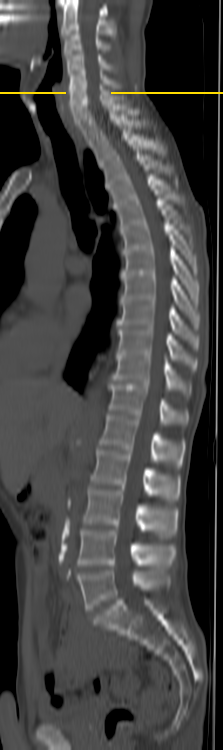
The yellow line on this side view shows where the following axial slice lies.
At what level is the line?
The line runs through the body of C6.
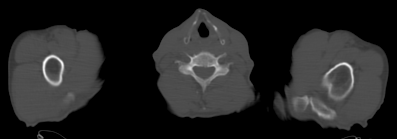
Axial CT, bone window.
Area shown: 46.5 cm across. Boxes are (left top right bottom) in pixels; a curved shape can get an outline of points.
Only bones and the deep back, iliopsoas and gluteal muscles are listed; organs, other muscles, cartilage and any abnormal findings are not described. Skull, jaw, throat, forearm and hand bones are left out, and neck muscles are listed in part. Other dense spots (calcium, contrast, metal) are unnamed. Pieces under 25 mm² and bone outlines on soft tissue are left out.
C6 vertebra at outline 203,52 215,57 225,54 217,62 220,65 231,63 225,74 214,77 203,90 193,76 179,70 180,65 176,61 187,64 190,62 187,55. Left clavicle at (294 97 309 107). Left humerus: (322 61 353 100). The right humerus is at (42 54 64 86). Left scapula: (309 97 334 118).